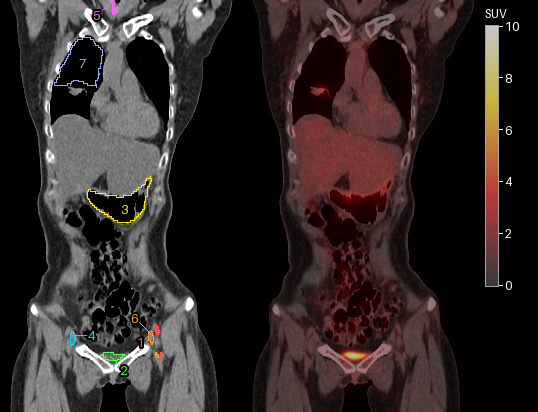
PET/CT with FDG, coronal reformat; left: CT; right: fused PET/CT.
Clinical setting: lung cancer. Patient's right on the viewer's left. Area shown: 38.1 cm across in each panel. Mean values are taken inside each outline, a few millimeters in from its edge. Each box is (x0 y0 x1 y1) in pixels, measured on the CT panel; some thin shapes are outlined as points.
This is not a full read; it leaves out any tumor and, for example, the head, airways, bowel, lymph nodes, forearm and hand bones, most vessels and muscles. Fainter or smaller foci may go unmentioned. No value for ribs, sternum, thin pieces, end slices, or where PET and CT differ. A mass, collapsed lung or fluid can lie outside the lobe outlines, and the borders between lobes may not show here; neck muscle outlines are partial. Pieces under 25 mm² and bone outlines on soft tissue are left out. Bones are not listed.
The plane lies in the front part of the trunk.
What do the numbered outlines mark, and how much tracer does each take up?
1: left iliac or femoral artery
2: urinary bladder, peak SUV 9.3 in this picture
3: stomach, SUVmean 1.3, below the liver
4: right external iliac or femoral vein
5: right thyroid lobe
6: left iliac or femoral vein
7: right upper lobe, SUVmean 0.4, well below the liver
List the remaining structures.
Gallbladder: (71 195 77 199)
Liver: (54 114 158 203); SUVmean 1.8
Right lower lobe: (51 110 63 121)
Right middle lobe: (51 84 89 117) and (92 86 95 89); SUVmean 0.5, well below the liver
Left upper lobe: (126 37 168 123); SUVmean 0.4, well below the liver
Left thyroid lobe: (115 0 123 14)
Myocardium: (129 99 159 138); SUVmean 1.4, below the liver
Right atrium: (90 84 108 111); SUVmean 1.1, below the liver
Left ventricle: (137 109 155 134); SUVmean 1.2, below the liver
Right ventricle: (101 84 140 138); SUVmean 1.2, below the liver
Aorta: (103 49 122 95); SUVmean 1.3, below the liver
Right femoral artery: (62 354 65 364)
Right external iliac or femoral artery: (65 326 70 336)
Pulmonary artery: (121 69 137 85); SUVmean 1.3, below the liver
Left iliopsoas: (160 307 181 355); SUVmean 0.7
Right iliopsoas: (42 318 66 359); SUVmean 0.7
Focal uptake in the chest, right of the midline, at (77 88 80 91): peak SUV 2.7 in this picture.